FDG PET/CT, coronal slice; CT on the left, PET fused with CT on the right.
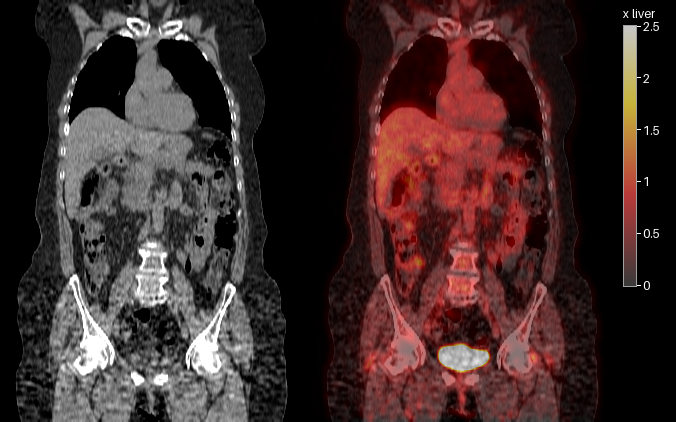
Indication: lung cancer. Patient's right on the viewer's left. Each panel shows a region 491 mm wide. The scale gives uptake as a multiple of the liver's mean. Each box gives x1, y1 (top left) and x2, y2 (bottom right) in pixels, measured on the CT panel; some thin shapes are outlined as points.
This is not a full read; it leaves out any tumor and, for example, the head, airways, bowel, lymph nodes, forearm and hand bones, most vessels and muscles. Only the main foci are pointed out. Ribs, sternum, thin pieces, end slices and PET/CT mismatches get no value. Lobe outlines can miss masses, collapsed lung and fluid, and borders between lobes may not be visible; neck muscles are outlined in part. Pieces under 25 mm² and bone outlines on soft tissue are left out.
The plane lies in the middle of the trunk.
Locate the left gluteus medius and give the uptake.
At x1=230 y1=297 x2=250 y2=352; mean uptake 0.3 times the liver's.
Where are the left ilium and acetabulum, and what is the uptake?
Outline 226,284 232,284 234,293 228,305 225,306 220,319 216,338 217,349 201,349 200,352 196,352 190,359 189,368 187,368 185,362 186,353 193,341 218,315 223,302; mean uptake 0.4 times the liver's.
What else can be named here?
Right femur: x1=71 y1=344 x2=107 y2=374; mean uptake 0.4 times the liver's
Right gluteus medius: x1=50 y1=288 x2=74 y2=358; mean uptake 0.5 times the liver's
Right clavicle: x1=127 y1=19 x2=148 y2=37; mean uptake 0.6 times the liver's
Right iliopsoas: outline 127,263 132,266 133,274 126,302 121,306 111,322 108,333 103,333 88,312 84,297 90,306 99,306 105,313 114,281 and x1=82 y1=375 x2=91 y2=390; mean uptake 0.5 times the liver's
Left ribs: x1=180 y1=34 x2=187 y2=40 and x1=202 y1=53 x2=206 y2=58 and x1=217 y1=72 x2=220 y2=77 and x1=224 y1=88 x2=228 y2=93 and x1=229 y1=100 x2=232 y2=105 and x1=231 y1=113 x2=235 y2=121 and x1=232 y1=131 x2=235 y2=140 and x1=234 y1=156 x2=238 y2=165 and x1=238 y1=181 x2=241 y2=190
Liver: outline 94,106 99,106 100,109 109,109 109,112 113,113 117,119 123,119 132,128 157,131 158,134 173,134 173,137 170,140 166,140 165,143 161,143 149,155 137,155 136,152 132,152 130,146 125,146 121,152 108,152 102,146 97,146 96,149 93,149 90,153 91,158 94,159 93,168 86,171 81,178 80,202 77,206 77,212 74,213 73,218 68,218 64,196 64,181 65,172 67,171 65,168 65,156 67,155 67,138 70,133 70,125 73,119 80,115 82,109 93,109; here 0.9 times the whole liver's mean
Right upper lobe: x1=78 y1=38 x2=136 y2=80; mean uptake 0.2 times the liver's
Right iliac vein: x1=127 y1=284 x2=135 y2=302
Left lower lobe: x1=201 y1=116 x2=231 y2=137
Left clavicle: x1=160 y1=22 x2=181 y2=33; mean uptake 0.4 times the liver's
Right ilium and acetabulum: outline 73,275 76,275 80,296 88,315 91,316 97,327 105,334 110,346 113,347 114,362 109,362 106,353 102,349 97,349 96,346 81,346 81,341 84,340 84,325 81,309 75,299 70,283 70,278; mean uptake 0.6 times the liver's
Left femur: x1=191 y1=347 x2=220 y2=374; mean uptake 0.2 times the liver's
Right gluteus minimus: outline 75,306 78,306 82,316 80,340 69,352 65,352 75,330; mean uptake 0.4 times the liver's
Pulmonary artery: x1=155 y1=69 x2=171 y2=87; mean uptake 0.7 times the liver's
Pancreas: x1=122 y1=150 x2=184 y2=199; mean uptake 0.8 times the liver's
Left external iliac vein: x1=181 y1=325 x2=187 y2=337
Right ribs: x1=120 y1=31 x2=129 y2=37 and x1=97 y1=44 x2=100 y2=49 and x1=81 y1=63 x2=85 y2=68 and x1=73 y1=78 x2=76 y2=83 and x1=67 y1=91 x2=71 y2=96 and x1=64 y1=106 x2=69 y2=112 and x1=64 y1=125 x2=68 y2=133 and x1=61 y1=147 x2=64 y2=155 and x1=60 y1=172 x2=63 y2=177
Urinary bladder: x1=130 y1=350 x2=173 y2=368; peak over 2.5 x liver, where the scale ends
Stomach: x1=166 y1=134 x2=191 y2=155; mean uptake 0.7 times the liver's
Right pubic bone: x1=131 y1=372 x2=143 y2=383
Left ventricle: x1=155 y1=97 x2=190 y2=127; mean uptake 0.7 times the liver's
Gallbladder: x1=91 y1=147 x2=110 y2=162
Left iliac vein: x1=165 y1=288 x2=176 y2=305
Inferior vena cava: x1=138 y1=216 x2=151 y2=240
Left upper lobe: x1=158 y1=41 x2=230 y2=121; mean uptake 0.2 times the liver's
Left iliopsoas: outline 174,269 178,269 189,284 196,316 199,313 203,313 204,309 212,309 218,297 222,294 219,312 203,328 198,337 194,337 193,340 180,306 175,299 and x1=210 y1=378 x2=220 y2=393; mean uptake 0.3 times the liver's
Left pubic bone: x1=154 y1=375 x2=167 y2=383
Left gluteus minimus: x1=219 y1=316 x2=232 y2=355; mean uptake 0.4 times the liver's
Right atrium: x1=123 y1=81 x2=146 y2=127; mean uptake 0.8 times the liver's
Right ventricle: x1=143 y1=103 x2=158 y2=130
Aorta: x1=136 y1=50 x2=159 y2=99 and x1=152 y1=194 x2=166 y2=233; mean uptake 0.8 times the liver's
Right external iliac vein: x1=112 y1=325 x2=118 y2=337
Myocardium: outline 164,91 179,91 180,94 186,94 192,100 192,105 195,109 195,121 187,130 177,130 176,133 173,133 172,130 163,130 162,127 159,127 155,118 154,103 159,106 161,118 170,128 182,128 183,125 188,124 191,118 186,100 181,99 180,96 163,99 162,94
Vertebrae (parts of three levels): x1=149 y1=244 x2=156 y2=246 and x1=140 y1=253 x2=165 y2=271 and x1=136 y1=275 x2=165 y2=296; mean uptake 0.9 times the liver's
Right middle lobe: x1=69 y1=78 x2=130 y2=118; mean uptake 0.3 times the liver's
Portal and splenic vein: x1=145 y1=169 x2=154 y2=177 and x1=157 y1=166 x2=165 y2=168